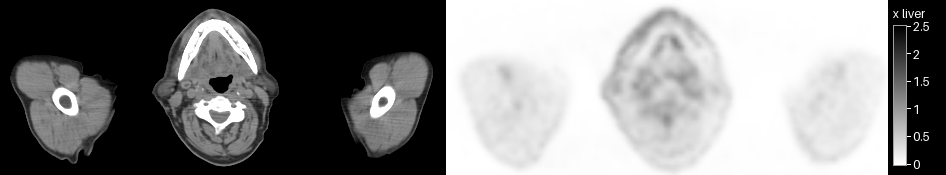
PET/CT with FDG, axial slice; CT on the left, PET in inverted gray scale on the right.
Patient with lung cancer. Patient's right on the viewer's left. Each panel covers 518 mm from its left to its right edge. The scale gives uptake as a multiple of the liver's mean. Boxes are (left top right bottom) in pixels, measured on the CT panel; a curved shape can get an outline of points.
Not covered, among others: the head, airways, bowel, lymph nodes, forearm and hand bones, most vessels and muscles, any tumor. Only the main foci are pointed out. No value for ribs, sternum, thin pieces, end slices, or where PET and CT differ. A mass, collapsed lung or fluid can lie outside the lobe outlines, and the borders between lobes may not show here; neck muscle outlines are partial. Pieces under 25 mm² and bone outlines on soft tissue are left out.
Level of the middle cervical spine.
[{"structure": "left humerus", "location": "(371 87 394 116)", "uptake": "about 0.3 x liver"}, {"structure": "right humerus", "location": "(53 88 77 114)", "uptake": "about 0.3 x liver"}, {"structure": "cervical vertebra", "location": "(195 96 244 133)", "uptake": "about 0.8 x liver"}]